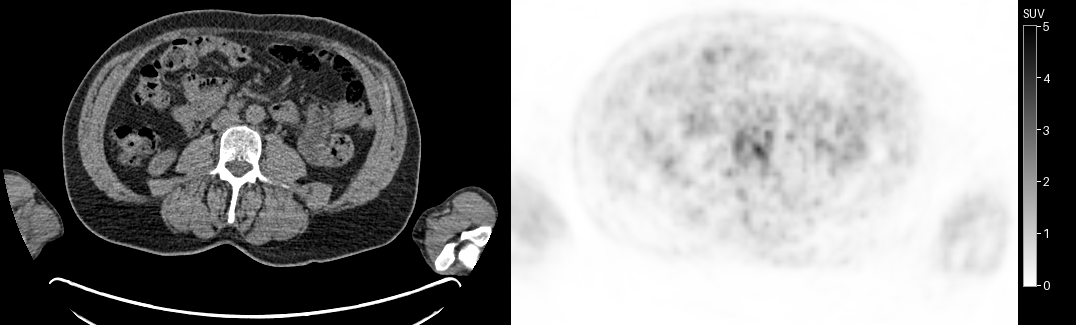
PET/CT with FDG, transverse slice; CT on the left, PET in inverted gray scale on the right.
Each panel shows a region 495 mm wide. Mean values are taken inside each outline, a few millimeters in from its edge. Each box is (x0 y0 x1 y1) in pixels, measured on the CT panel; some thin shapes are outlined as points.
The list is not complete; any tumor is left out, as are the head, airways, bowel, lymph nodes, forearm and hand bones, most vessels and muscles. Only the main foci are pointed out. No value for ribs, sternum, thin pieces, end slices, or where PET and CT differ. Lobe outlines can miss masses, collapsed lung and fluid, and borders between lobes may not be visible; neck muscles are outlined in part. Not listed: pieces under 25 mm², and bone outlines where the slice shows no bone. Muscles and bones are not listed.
Abdominal level.
The right kidney is at (149 150 176 174). Aorta, (246 104 265 123), mean SUV 1.4. The IVC is at (212 110 237 128), mean SUV 1.1.